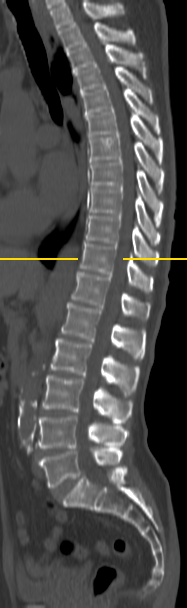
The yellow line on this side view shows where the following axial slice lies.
Level: T11.
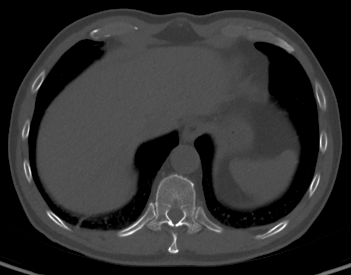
CT, axial slice, bone window.
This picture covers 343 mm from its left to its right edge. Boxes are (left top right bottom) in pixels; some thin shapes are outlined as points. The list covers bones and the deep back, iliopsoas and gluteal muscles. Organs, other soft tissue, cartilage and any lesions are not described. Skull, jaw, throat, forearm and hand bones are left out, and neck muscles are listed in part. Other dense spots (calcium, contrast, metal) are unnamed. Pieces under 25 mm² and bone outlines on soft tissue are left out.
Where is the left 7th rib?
At (316 84 325 110).
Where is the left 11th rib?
At (196 207 222 232).
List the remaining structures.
Right 8th rib: (22 121 29 140)
Right deep back muscles: (118 231 169 250)
Part of T10: (169 234 177 253)
Left deep back muscles: (179 232 240 252)
Right 7th rib: (31 72 43 93)
Left 9th rib: (309 175 319 196)
T11 vertebra: (148 174 200 233)
Left 10th rib: (255 221 287 238)
Left 8th rib: (320 132 326 152)
Right 9th rib: (24 161 31 182)
Right 10th rib: (47 212 69 230)
Right 11th rib: outline 151,203 154,214 146,224 130,234 117,235 118,232 139,220